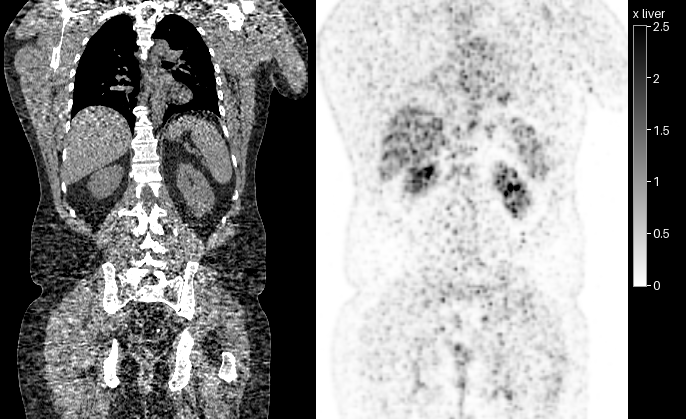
FDG PET/CT, coronal slice; CT on the left, PET in inverted gray scale on the right.
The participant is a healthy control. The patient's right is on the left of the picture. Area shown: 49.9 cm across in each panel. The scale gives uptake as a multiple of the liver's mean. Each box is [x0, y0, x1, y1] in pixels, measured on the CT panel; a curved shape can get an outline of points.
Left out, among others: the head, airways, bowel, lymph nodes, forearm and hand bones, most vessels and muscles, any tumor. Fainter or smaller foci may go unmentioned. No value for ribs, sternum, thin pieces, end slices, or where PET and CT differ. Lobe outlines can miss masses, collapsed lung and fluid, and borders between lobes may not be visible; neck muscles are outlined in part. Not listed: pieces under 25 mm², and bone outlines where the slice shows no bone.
The plane lies in the middle of the trunk.
Structures:
Left kidney: [177, 164, 214, 217]; about 1.4 x liver
Right kidney: [87, 167, 122, 198]; about 1.6 x liver
Liver: [63, 107, 130, 184]; mean uptake on this slice 1.0 times the whole liver's mean
Lower lobe of the left lung: outline 191,101 204,101 208,104 217,105 219,116 210,110 189,110 188,112 170,116 167,122 163,124 169,105 182,107; about 0.2 x liver
Lower lobe of the right lung: [71, 57, 139, 134]; about 0.4 x liver
Upper lobe of the left lung: [154, 16, 217, 104]; about 0.4 x liver
Upper lobe of the right lung: [76, 16, 137, 75]; about 0.3 x liver
Spleen: [166, 117, 231, 184]; about 0.8 x liver
Heart muscle: [177, 88, 191, 102]
Aorta: [151, 86, 165, 128] and [155, 42, 168, 58]; about 0.8 x liver
Pulmonary artery: [165, 51, 175, 61]; about 0.9 x liver
Left paraspinal muscles: [161, 237, 180, 263]
Right paraspinal muscles: [110, 230, 139, 270] and [127, 0, 140, 5]; about 0.2 x liver
Left gluteus maximus: [224, 297, 246, 359] and [210, 404, 228, 418]; about 0.3 x liver
Right gluteus maximus: [48, 280, 95, 418]; about 0.2 x liver
Left gluteus medius: [195, 267, 227, 339]; about 0.4 x liver
Right gluteus medius: [91, 270, 103, 310]; about 0.3 x liver
Left psoas muscle: [161, 190, 171, 208]
Right psoas muscle: [124, 186, 132, 203]
Left pelvic bone: [168, 330, 193, 390]; about 0.5 x liver
Left iliac bone: [178, 261, 198, 318]; about 0.5 x liver
Right iliac bone: [102, 262, 116, 313]; about 0.5 x liver
Right pelvic bone: [103, 338, 118, 387]; about 0.2 x liver
Sacrum: [115, 275, 182, 313]; about 0.6 x liver
Left femur: [218, 352, 235, 381]; about 0.2 x liver
Left humerus: [240, 0, 253, 14]
Left scapula: [215, 1, 243, 30]; about 0.5 x liver
Right scapula: outline 58,0 64,0 68,8 73,12 79,12 80,10 83,12 87,10 87,12 69,18 65,23 57,66 54,71 51,66 52,50 60,41 63,24 63,12; about 0.3 x liver
Vertebrae (parts of 14 levels): [135, 1, 162, 9] and [165, 1, 172, 6] and outline 124,4 133,10 140,9 139,14 143,21 154,15 155,10 158,10 154,16 153,30 150,27 141,27 140,25 136,27 135,15 129,14 124,8 and [136, 29, 152, 43] and [139, 42, 150, 55] and [133, 107, 143, 110] and [133, 111, 150, 125] and [132, 126, 156, 143] and [132, 144, 157, 160] and [132, 163, 160, 181] and [136, 183, 142, 197] and [149, 183, 158, 195] and outline 136,204 140,204 139,214 142,215 144,212 147,217 145,229 142,233 139,232 140,221 135,214 133,216 132,214 122,214 121,216 118,214 121,209 129,211 and [149, 204, 165, 232] and [157, 224, 162, 235] and [133, 227, 137, 235] and [172, 230, 176, 235] and [141, 233, 160, 252] and [161, 246, 164, 252] and outline 147,252 154,261 160,261 164,264 162,269 161,266 154,266 151,263 147,264 144,261 140,266 135,264 136,261 143,259 and [129, 268, 146, 276] and [154, 271, 161, 276]; about 0.6 x liver
Right ribs: outline 116,7 122,7 123,11 118,12 117,14 112,14 109,17 103,18 102,20 98,21 101,16 105,15 107,12 109,12 112,9 115,9 and [82, 38, 87, 44] and [75, 54, 79, 62] and [70, 69, 74, 77] and [69, 82, 73, 91] and [68, 100, 71, 110] and [65, 122, 68, 131] and [63, 149, 64, 159] and [62, 183, 64, 191] and [70, 209, 74, 216]
Left ribs: [157, 13, 162, 20] and [197, 28, 203, 34] and [209, 48, 213, 55] and [214, 64, 218, 71] and [216, 76, 220, 84] and [218, 91, 221, 99] and [219, 105, 223, 115] and [223, 126, 227, 135] and [232, 155, 235, 166] and [233, 192, 237, 198] and [222, 217, 225, 222]
Increased uptake in or close to the left kidney lies at [188, 183, 203, 195] and [196, 208, 199, 211]; brightest of these: peak above the display maximum of 2.5 x liver. On PET there is increased uptake at [96, 180, 98, 182], [101, 171, 106, 176] and [107, 166, 116, 178], in or next to the right kidney (highest among them: peak above the display maximum of 2.5 x liver).